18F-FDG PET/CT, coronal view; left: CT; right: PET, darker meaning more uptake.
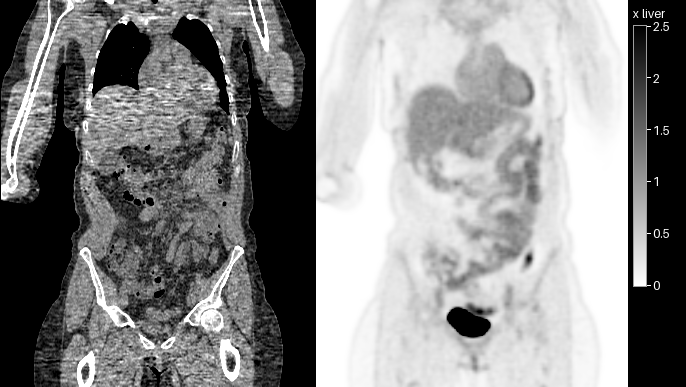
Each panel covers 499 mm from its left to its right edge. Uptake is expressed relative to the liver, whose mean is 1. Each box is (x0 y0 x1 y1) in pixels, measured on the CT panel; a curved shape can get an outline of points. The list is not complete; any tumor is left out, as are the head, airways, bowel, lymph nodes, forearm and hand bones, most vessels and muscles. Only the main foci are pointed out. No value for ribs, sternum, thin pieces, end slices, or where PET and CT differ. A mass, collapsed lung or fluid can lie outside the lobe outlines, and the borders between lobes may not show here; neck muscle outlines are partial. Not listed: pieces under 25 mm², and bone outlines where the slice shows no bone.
The plane lies in the front part of the trunk.
The urinary bladder is at (137 320 170 335), peak above 2.5 times the liver's mean, the top of the scale. Gallbladder (97 147 118 175): mean uptake 0.6 times the liver's. Liver, (88 86 196 168), here 1.0 times the whole liver's mean. Right middle lobe, (93 60 142 94), mean uptake 0.2 times the liver's. Left upper lobe outline 182,19 187,22 199,22 203,25 216,45 221,62 225,93 228,97 228,112 225,112 220,105 220,89 213,76 186,47 174,40 173,34: mean uptake 0.2 times the liver's. Right upper lobe (97 23 148 63): mean uptake 0.2 times the liver's. The pancreas is at (157 130 181 151), mean uptake 0.8 times the liver's. Stomach, (187 114 207 143) and (143 142 165 156), mean uptake 0.7 times the liver's. Myocardium, outline 190,64 204,67 211,73 215,81 217,94 215,95 215,100 209,105 192,103 185,99 179,90 177,83 178,73 183,67 187,67, mean uptake 1.1 times the liver's. The right atrium is at (138 53 161 90), mean uptake 0.8 times the liver's. Left ventricle, (188 70 212 102), mean uptake 0.9 times the liver's. The right ventricle is at (151 54 191 103), mean uptake 0.9 times the liver's. The aorta is at (154 44 167 61). Left iliac artery: (190 281 194 291). Right iliac artery at (120 283 126 294). The left external iliac or femoral vein is at (188 292 195 304). Right external iliac or femoral vein: (121 293 128 305). Pulmonary artery (168 41 189 56): mean uptake 0.8 times the liver's. The left gluteus medius is at (233 258 249 314), mean uptake 0.3 times the liver's. Right gluteus medius (65 265 82 316): mean uptake 0.2 times the liver's. Left gluteus minimus, (224 270 237 316), mean uptake 0.3 times the liver's. Right gluteus minimus (82 261 92 304): mean uptake 0.2 times the liver's. Left iliopsoas outline 229,255 226,269 215,281 208,294 203,298 197,298 195,292 197,276 200,279 207,279 214,271 218,270: mean uptake 0.3 times the liver's. Right iliopsoas, (96 267 119 304) and (92 330 103 351), mean uptake 0.3 times the liver's. The left ilium and acetabulum are at outline 235,245 240,246 243,251 229,268 227,278 219,292 220,304 217,307 207,308 198,324 190,324 187,321 183,321 197,302 210,294 216,281 227,269, mean uptake 0.6 times the liver's. Left pubic bone at (161 336 174 349). Right ilium, acetabulum and superior pubic ramus outline 82,248 89,249 93,269 102,287 106,304 118,306 122,312 128,315 134,327 129,324 117,326 108,312 97,304 96,286 94,285 89,265 80,254 80,249: mean uptake 0.5 times the liver's. The right pubic bone is at (140 336 154 348). Right clavicle: (105 0 112 3) and (144 19 146 24). The left femur is at (219 336 238 382) and (200 309 223 333), mean uptake 0.4 times the liver's. Right femur (77 352 93 386): mean uptake 0.3 times the liver's. Left humerus (248 0 268 52): mean uptake 0.3 times the liver's. The right humerus is at outline 48,0 70,0 72,8 59,19 54,31 18,142 15,155 17,185 10,192 5,187 5,182 10,176 6,165 7,144 48,24, mean uptake 0.3 times the liver's. Right scapula: (76 0 83 2). The right ribs are at (118 16 126 22) and (105 31 109 37) and (96 50 98 56) and (91 67 93 75) and (88 84 92 90) and (86 100 89 109) and (82 120 87 129) and (85 151 91 160). The left ribs are at (186 13 196 18) and (207 23 212 30) and (216 41 219 47) and (220 54 224 62) and (225 75 228 83) and (229 94 231 100) and (232 113 235 124) and (233 141 238 157).
On PET there is increased uptake at (130 308 173 336), in or next to the urinary bladder (peak above 2.5 times the liver's mean, the top of the scale). The bladder's area of uptake on PET is larger than its outline on the CT.
There is also increased uptake at (157 309 166 314) (peak above 2.5 times the liver's mean, the top of the scale), outside the named organs.